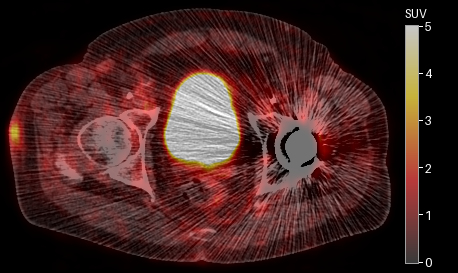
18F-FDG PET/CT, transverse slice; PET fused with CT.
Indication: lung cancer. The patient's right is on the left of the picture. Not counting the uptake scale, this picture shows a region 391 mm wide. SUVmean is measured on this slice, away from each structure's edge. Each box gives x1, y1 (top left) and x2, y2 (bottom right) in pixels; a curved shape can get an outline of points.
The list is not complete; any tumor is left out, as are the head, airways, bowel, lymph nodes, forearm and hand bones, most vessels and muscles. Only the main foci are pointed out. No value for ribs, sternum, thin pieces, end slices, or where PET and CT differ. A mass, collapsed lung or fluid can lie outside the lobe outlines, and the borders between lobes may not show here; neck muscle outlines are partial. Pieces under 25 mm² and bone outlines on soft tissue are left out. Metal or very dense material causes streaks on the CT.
Pelvic level.
Urinary bladder x1=165 y1=72 x2=238 y2=153: peak over SUV 5, where the scale ends. The left external iliac or femoral artery is at x1=271 y1=97 x2=277 y2=102. The right external iliac or femoral artery is at x1=123 y1=89 x2=131 y2=97. Right external iliac or femoral vein: x1=132 y1=92 x2=147 y2=105. Left gluteus maximus x1=228 y1=194 x2=353 y2=246: SUVmean about 0.6. The right gluteus maximus is at x1=44 y1=180 x2=179 y2=243, SUVmean about 0.5. The right gluteus medius is at x1=40 y1=132 x2=59 y2=171. Right iliopsoas, x1=87 y1=86 x2=117 y2=108, SUVmean about 0.9. Left hip bone, x1=247 y1=111 x2=318 y2=194, SUVmean about 0.4. Right hip bone around the acetabulum x1=104 y1=108 x2=158 y2=196: SUVmean about 1.1. Coccyx or lowest sacrum: x1=190 y1=229 x2=214 y2=241. Left femur, x1=285 y1=130 x2=317 y2=164, SUVmean about 0.0. Right femur x1=76 y1=115 x2=131 y2=168 and x1=56 y1=154 x2=80 y2=180: SUVmean about 0.5.